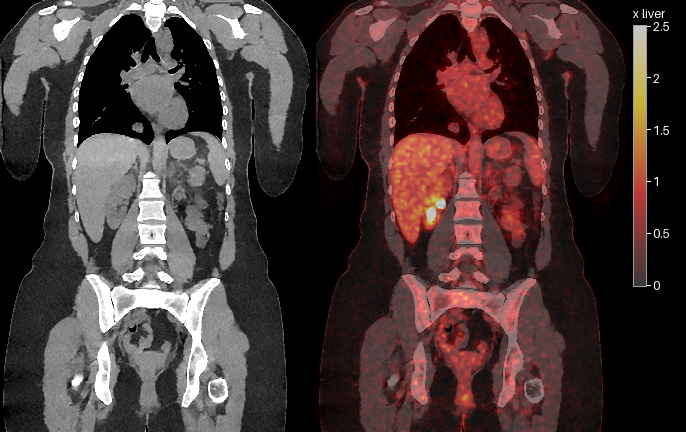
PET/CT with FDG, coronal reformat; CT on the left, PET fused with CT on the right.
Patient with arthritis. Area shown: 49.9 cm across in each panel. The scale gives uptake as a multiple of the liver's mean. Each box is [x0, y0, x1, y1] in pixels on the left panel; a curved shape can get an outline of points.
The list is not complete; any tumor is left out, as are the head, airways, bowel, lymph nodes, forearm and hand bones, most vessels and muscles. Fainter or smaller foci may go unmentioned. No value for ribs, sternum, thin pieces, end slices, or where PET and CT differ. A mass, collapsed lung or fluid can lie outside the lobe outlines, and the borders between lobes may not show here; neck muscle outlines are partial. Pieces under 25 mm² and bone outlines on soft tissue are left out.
The plane lies in the middle of the trunk.
Outlined structures:
- Right adrenal gland: [130, 161, 137, 170]
- Right kidney: [105, 175, 134, 227]; mean uptake 2.0 times the liver's
- Liver: [76, 132, 145, 241]; here 1.0 times the whole liver's mean
- Left lower lobe: [166, 105, 221, 140]; mean uptake 0.2 times the liver's
- Right lower lobe: [77, 92, 153, 144]; mean uptake 0.2 times the liver's
- Right middle lobe: [79, 79, 126, 99]; mean uptake 0.2 times the liver's
- Left upper lobe: [166, 16, 221, 108]; mean uptake 0.2 times the liver's
- Right upper lobe: [82, 14, 150, 80]; mean uptake 0.2 times the liver's
- Pancreas: [188, 165, 205, 185]; mean uptake 0.6 times the liver's
- Spleen: [194, 131, 226, 184]; mean uptake 0.7 times the liver's
- Stomach: [169, 136, 195, 159]; mean uptake 0.7 times the liver's
- Myocardium: [160, 97, 189, 128]; mean uptake 0.8 times the liver's
- Left atrium: [133, 75, 170, 113]; mean uptake 0.8 times the liver's
- Left ventricle: [167, 107, 177, 118]
- Aorta: [152, 137, 165, 173] and [159, 39, 172, 50]; mean uptake 0.7 times the liver's
- Inferior vena cava: [133, 122, 142, 131] and [138, 141, 141, 144]
- Portal and splenic vein: [197, 159, 204, 163]
- Pulmonary artery: [126, 64, 154, 80] and [162, 56, 173, 66]; mean uptake 0.8 times the liver's
- Left gluteus maximus: outline 238,336 243,337 246,346 243,351 243,377 237,426 235,431 216,431 214,423 226,411 235,394 235,387 232,382 232,377 235,375 232,355 235,349 235,340; mean uptake 0.2 times the liver's
- Right gluteus maximus: [48, 317, 78, 431]; mean uptake 0.2 times the liver's
- Left gluteus medius: [205, 287, 234, 379]; mean uptake 0.2 times the liver's
- Right gluteus medius: [74, 280, 96, 334]; mean uptake 0.2 times the liver's
- Left gluteus minimus: [207, 345, 213, 352] and [212, 365, 215, 370]
- Left psoas: [165, 204, 192, 281]; mean uptake 0.1 times the liver's
- Left iliopsoas: [193, 285, 199, 290]
- Right psoas: [112, 204, 137, 270]; mean uptake 0.2 times the liver's
- Left ilium, acetabulum and ischium: outline 213,277 218,278 220,282 212,288 207,296 200,321 200,340 207,355 207,364 199,373 198,389 195,396 187,406 182,406 182,396 187,384 187,366 193,341 191,333 184,324 183,315 191,295; mean uptake 0.5 times the liver's
- Right ilium: [86, 273, 114, 332]; mean uptake 0.7 times the liver's
- Right hip bone: [94, 341, 111, 404]; mean uptake 0.5 times the liver's
- Sacrum: [110, 286, 187, 320]; mean uptake 0.6 times the liver's
- Left femur: [208, 378, 228, 402]; mean uptake 0.1 times the liver's
- Right femur: [72, 375, 81, 387]
- Left scapula: [222, 15, 243, 36] and [244, 2, 261, 13]; mean uptake 0.4 times the liver's
- Right scapula: [53, 16, 78, 39] and [39, 4, 55, 13]; mean uptake 0.5 times the liver's
- Vertebrae (parts of 9 levels): [149, 0, 160, 1] and [144, 1, 165, 16] and [146, 16, 160, 28] and [145, 171, 151, 175] and [140, 179, 160, 196] and [136, 200, 165, 219] and [138, 223, 165, 241] and [133, 246, 165, 257] and [122, 268, 142, 280] and [158, 271, 171, 282] and [145, 280, 158, 286]; mean uptake 0.7 times the liver's
- Right ribs: [129, 2, 141, 9] and [110, 15, 120, 25] and [94, 36, 101, 45] and [83, 56, 88, 64] and [77, 72, 82, 81] and [74, 89, 78, 96] and [73, 102, 76, 111] and [73, 117, 79, 128] and [74, 136, 76, 145] and [72, 159, 75, 169] and [72, 185, 75, 195] and [75, 212, 78, 221]
- Left ribs: outline 170,5 175,6 186,19 192,22 195,26 195,29 188,24 187,21 185,21 181,14 174,13 173,11 166,11 167,7 and [204, 40, 210, 48] and [214, 60, 217, 68] and [218, 77, 221, 85] and [220, 91, 224, 100] and [222, 106, 226, 114] and [222, 120, 226, 129] and [222, 139, 225, 148] and [226, 160, 229, 169] and [226, 185, 229, 194] and [225, 212, 228, 220]
Increased uptake in or close to the right kidney lies at [110, 206, 118, 221] and [120, 199, 128, 208]; highest among them: peak above 2.5 times the liver's mean, the top of the scale.